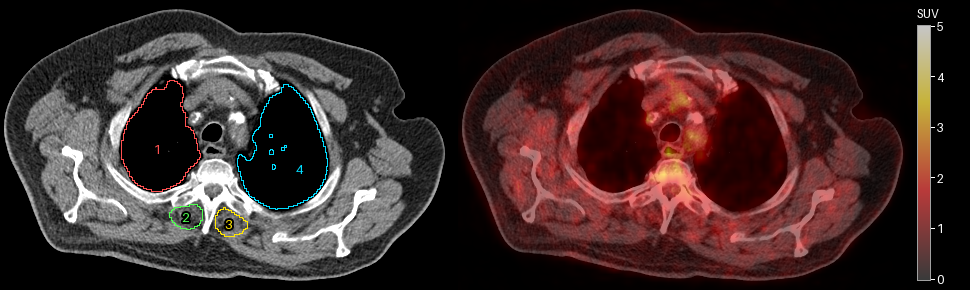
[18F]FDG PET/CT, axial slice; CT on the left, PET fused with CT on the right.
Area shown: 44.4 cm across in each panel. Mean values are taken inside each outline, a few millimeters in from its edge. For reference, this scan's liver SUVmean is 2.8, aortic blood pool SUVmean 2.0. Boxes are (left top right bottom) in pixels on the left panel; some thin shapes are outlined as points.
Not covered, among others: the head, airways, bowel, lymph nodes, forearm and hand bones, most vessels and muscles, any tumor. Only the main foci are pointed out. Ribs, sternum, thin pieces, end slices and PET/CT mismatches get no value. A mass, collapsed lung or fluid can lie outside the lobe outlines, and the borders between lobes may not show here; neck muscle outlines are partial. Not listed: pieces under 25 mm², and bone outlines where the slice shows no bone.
The slice passes through the chest.
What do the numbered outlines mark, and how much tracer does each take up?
1: right upper lobe, SUVmean 0.6, well below the liver
2: right deep back muscles, SUVmean 1.2
3: left deep back muscles, SUVmean 1.1
4: left upper lobe, SUVmean 0.6, well below the liver
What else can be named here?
Left scapula: outline 372,188 374,197 358,205 343,229 342,241 348,253 336,254 338,240 331,232 321,232 301,241 274,239 278,231 286,231 289,238 300,237 341,221 351,212 355,193; SUVmean 1.1
Right scapula: outline 65,146 82,154 77,171 82,183 97,197 116,200 126,215 111,202 88,198 79,204 74,221 65,217 65,213 76,204 79,194 73,176 74,162 62,153; SUVmean 0.9
Sternum: (201 55 252 77)
Vertebrae (parts of two levels): (197 158 233 183) and (172 184 208 206) and outline 224,187 232,197 245,204 250,213 244,216 232,209 225,200 215,199 220,196 and (203 200 220 233); SUVmean 2.1
Right ribs: (172 63 183 77) and (109 109 128 148) and outline 109,166 124,180 151,194 183,186 192,179 192,174 195,174 196,181 173,199 146,202 124,188
Left ribs: (309 95 328 139) and outline 337,167 339,172 330,194 313,208 291,214 302,209 323,188 and outline 233,178 237,187 254,203 259,204 266,214 280,216 269,216 251,209 242,198 231,191 229,184